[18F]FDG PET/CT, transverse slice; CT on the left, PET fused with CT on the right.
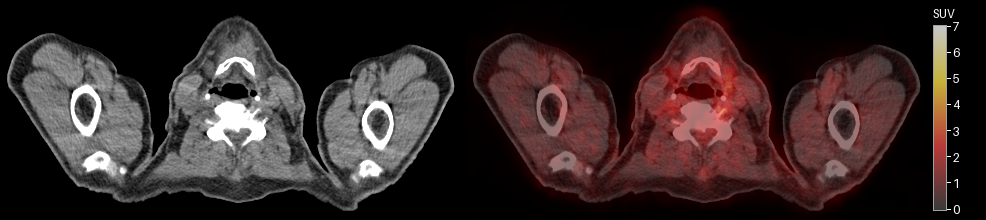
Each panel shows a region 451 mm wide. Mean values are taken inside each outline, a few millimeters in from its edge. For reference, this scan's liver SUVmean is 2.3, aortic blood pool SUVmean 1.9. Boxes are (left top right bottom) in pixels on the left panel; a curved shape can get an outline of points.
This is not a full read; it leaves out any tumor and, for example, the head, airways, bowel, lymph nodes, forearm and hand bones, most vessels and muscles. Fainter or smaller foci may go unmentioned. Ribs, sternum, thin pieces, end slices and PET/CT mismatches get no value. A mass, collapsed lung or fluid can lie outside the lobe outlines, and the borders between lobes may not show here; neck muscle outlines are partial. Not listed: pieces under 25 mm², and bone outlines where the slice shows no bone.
Level of the middle cervical spine.
Structures:
Left deep back muscles (part): (244 145 264 169); SUVmean 1.4
Right deep back muscles (part): (199 148 226 169); SUVmean 1.2
Left humerus: (362 101 393 151); SUVmean 0.4
Right humerus: (71 85 100 137); SUVmean 0.7
Left scapula: (355 160 382 180)
Right scapula: (82 152 114 174); SUVmean 0.6
Cervical vertebrae (parts of two levels): (228 103 244 111) and (206 103 265 146); SUVmean 1.4